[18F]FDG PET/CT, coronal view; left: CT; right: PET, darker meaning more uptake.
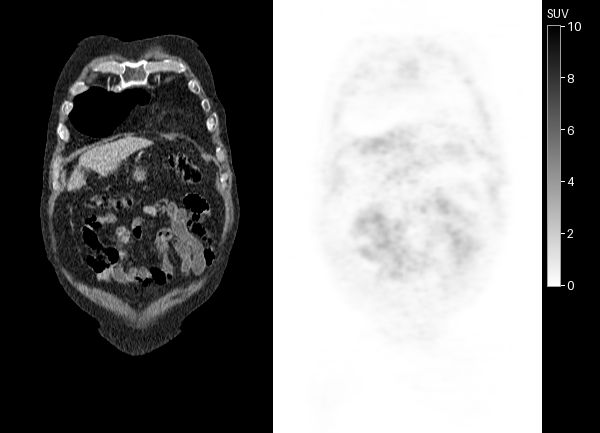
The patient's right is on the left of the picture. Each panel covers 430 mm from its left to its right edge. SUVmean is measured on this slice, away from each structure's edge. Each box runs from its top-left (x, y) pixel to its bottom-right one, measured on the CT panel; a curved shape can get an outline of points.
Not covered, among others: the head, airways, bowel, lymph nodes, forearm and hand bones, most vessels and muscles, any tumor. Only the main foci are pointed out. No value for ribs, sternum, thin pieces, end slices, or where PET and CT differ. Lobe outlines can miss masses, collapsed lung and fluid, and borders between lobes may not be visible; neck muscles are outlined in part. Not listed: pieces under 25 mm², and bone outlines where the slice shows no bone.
The plane lies in the front part of the trunk.
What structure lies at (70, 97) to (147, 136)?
Middle lobe of the right lung, mean SUV 0.1.
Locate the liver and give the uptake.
Outline (126, 137) (145, 139) (152, 143) (123, 158) (116, 168) (113, 168) (106, 175) (101, 175) (92, 168) (82, 166) (80, 171) (83, 174) (83, 185) (70, 190) (66, 188) (68, 178) (77, 166) (79, 157) (84, 152) (95, 146) (119, 141); mean SUV 1.0.
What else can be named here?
Upper lobe of the right lung: (74, 88) to (147, 104)
Left ribs: (188, 81) to (198, 91) and (202, 99) to (208, 110) and (212, 114) to (216, 125)
Stomach with its contents: (134, 171) to (144, 179)
Sternum: (120, 60) to (148, 87)